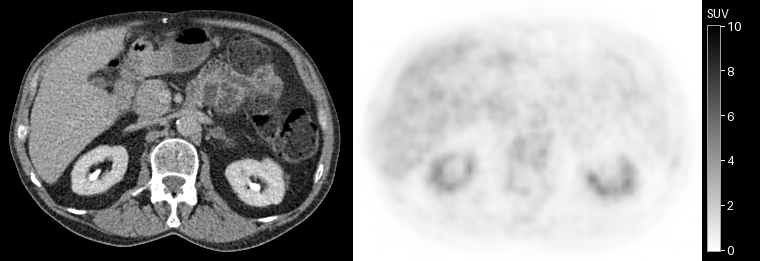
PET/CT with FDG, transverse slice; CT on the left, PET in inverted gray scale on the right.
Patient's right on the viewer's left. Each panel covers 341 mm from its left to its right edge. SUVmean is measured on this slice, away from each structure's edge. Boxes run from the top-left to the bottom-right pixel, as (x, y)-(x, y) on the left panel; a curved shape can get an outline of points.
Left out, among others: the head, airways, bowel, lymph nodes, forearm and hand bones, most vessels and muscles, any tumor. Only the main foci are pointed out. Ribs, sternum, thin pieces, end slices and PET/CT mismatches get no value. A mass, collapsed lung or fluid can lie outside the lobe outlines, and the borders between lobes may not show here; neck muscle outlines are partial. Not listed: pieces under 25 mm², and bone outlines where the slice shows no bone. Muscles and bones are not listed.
Abdomen.
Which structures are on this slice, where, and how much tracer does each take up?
Gallbladder: (91, 76)-(106, 86). Left kidney, (225, 158)-(284, 206), SUVmean 2.5. Right kidney (71, 146)-(127, 194): SUVmean 2.6. Liver (28, 27)-(126, 183): SUVmean 2.0. Pancreas, (133, 80)-(167, 115), SUVmean 1.9. Stomach (130, 30)-(209, 74): SUVmean 1.2. Aorta (176, 115)-(197, 135): SUVmean 1.8. Inferior vena cava: (139, 116)-(158, 125).
On PET there is increased uptake at (237, 177)-(242, 181), in or next to the left kidney (peak SUV 4.5 in this picture). Increased uptake in or close to the right kidney lies at (83, 168)-(87, 177); peak SUV 4.2 in this picture.